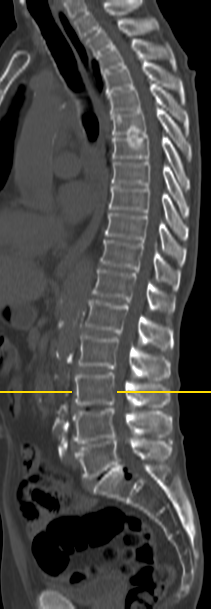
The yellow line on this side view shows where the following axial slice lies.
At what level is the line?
Level: L3.
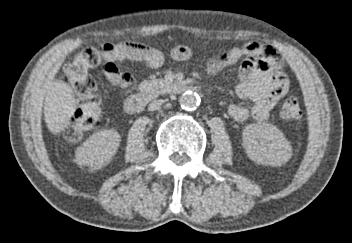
Transverse CT slice, soft-tissue window.
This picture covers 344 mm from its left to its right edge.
Tissue areas on this L3 slice:
Visceral fat: 145 cm², mean density -90 HU
Subcutaneous fat: 102 cm²
Skeletal muscle: 138 cm², mean density 19 HU